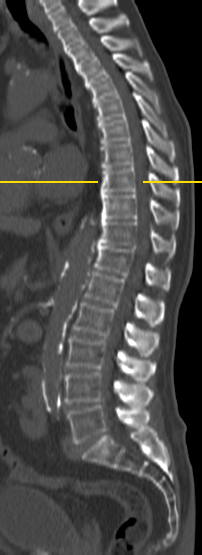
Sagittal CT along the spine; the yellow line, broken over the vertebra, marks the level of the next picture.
Level: T9.
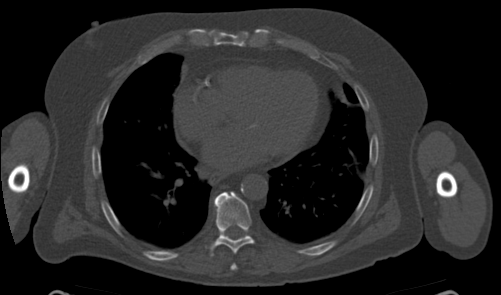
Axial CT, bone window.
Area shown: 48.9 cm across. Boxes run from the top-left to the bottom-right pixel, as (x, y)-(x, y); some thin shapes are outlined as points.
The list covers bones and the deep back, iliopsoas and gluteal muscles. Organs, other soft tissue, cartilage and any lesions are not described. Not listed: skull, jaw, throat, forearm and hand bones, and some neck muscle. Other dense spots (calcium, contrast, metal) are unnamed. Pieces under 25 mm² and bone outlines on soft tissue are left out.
Labeled structures:
Part of T8: (231, 263)-(236, 270)
T9 vertebra: (206, 192)-(254, 256)
Left 5th rib: (311, 50)-(337, 68)
Left 6th rib: (355, 86)-(368, 110)
Left 7th rib: (369, 135)-(377, 165)
Left 8th rib: (351, 186)-(371, 225)
Left 9th rib: (297, 241)-(334, 254)
Right 5th rib: (135, 57)-(143, 63)
Right 6th rib: (97, 100)-(108, 123)
Right 7th rib: (92, 147)-(100, 177)
Right 8th rib: (101, 201)-(122, 236)
Right 9th rib: (144, 252)-(177, 259)
Sternum: (219, 33)-(244, 45)
Left humerus: (436, 170)-(456, 197)
Right humerus: (8, 163)-(29, 193)
Left deep back muscles: (240, 248)-(291, 270)
Right deep back muscles: (183, 249)-(230, 273)